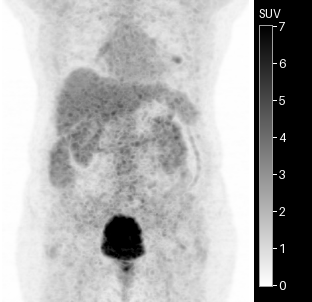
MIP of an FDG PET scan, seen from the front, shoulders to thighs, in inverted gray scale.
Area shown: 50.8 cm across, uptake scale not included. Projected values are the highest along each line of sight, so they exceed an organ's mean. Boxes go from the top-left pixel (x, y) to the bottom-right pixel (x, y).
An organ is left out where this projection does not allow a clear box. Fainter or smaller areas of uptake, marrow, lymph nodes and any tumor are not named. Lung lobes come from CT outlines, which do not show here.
Liver, (53, 68) to (169, 138), around SUV 3.2 as projected. Spleen (146, 89) to (197, 128): around SUV 2.1 as projected. Left kidney, (148, 112) to (188, 176), SUV up to 4.7 here. Right kidney (65, 110) to (106, 168): SUV up to 4.3 here. Bladder (99, 212) to (146, 263): peak above the display maximum of SUV 7.
Further increased uptake at (116, 260) to (131, 272) (SUV up to 6.5 here) lies outside the named organs, though on this projection it may overlap them.